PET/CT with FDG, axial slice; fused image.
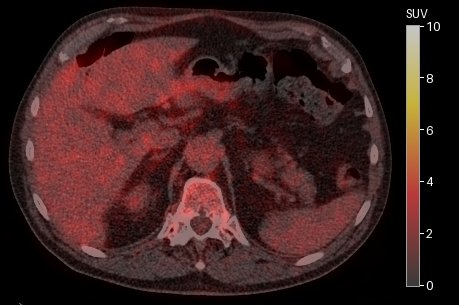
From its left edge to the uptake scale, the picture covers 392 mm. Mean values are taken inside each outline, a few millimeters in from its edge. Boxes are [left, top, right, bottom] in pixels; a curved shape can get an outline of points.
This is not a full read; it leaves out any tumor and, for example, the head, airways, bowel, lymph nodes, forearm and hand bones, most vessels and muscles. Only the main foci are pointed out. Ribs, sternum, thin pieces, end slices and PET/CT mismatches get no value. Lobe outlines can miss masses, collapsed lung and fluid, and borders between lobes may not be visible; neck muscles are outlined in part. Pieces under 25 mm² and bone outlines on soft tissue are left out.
The slice passes through the abdomen.
Structures:
Right adrenal gland: [152, 152, 168, 158]
Gallbladder: [83, 105, 99, 115]
Right kidney: [123, 182, 148, 212]; SUVmean 1.9
Liver: [34, 36, 196, 246]; SUVmean 2.1
Pancreas: [277, 155, 316, 203]; SUVmean 1.2
Spleen: [258, 192, 364, 254]; SUVmean 1.6
Stomach: [181, 52, 271, 100] and [252, 155, 270, 172]; SUVmean 0.9
Aorta: [185, 138, 217, 171]; SUVmean 2.1
Inferior vena cava: [151, 130, 179, 148]; SUVmean 1.8
Portal and splenic vein: [118, 121, 159, 140] and [280, 173, 287, 180]; SUVmean 1.4
Left deep back muscles: [206, 247, 276, 280]; SUVmean 0.7
Right deep back muscles: [114, 246, 193, 275]; SUVmean 0.6
Vertebra: [168, 179, 231, 246]; SUVmean 2.3
Right ribs: [32, 96, 37, 114] and [26, 141, 33, 158] and [34, 193, 47, 218] and [157, 216, 172, 237] and [81, 246, 103, 255]
Left ribs: [365, 96, 371, 115] and [371, 144, 376, 161] and [355, 201, 370, 223] and [227, 216, 248, 245] and [297, 253, 322, 265]